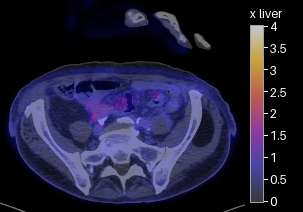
18F-FDG PET/CT, transverse slice; fused image.
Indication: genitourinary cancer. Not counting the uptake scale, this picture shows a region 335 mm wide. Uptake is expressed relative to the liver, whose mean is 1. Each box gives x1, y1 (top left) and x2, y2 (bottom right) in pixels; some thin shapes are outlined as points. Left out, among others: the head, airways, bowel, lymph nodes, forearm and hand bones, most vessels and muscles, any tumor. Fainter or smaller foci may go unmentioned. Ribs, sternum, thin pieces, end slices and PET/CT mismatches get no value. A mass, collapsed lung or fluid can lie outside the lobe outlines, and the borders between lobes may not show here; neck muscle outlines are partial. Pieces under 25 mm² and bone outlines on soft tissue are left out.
Pelvis.
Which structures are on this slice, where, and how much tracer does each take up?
Outlined structures:
Left iliac artery: x1=137 y1=117 x2=150 y2=129
Right iliac artery: x1=96 y1=110 x2=108 y2=122
Left iliac vein: x1=122 y1=115 x2=136 y2=127
Right iliac vein: x1=93 y1=125 x2=100 y2=135
Left paraspinal muscles: x1=129 y1=178 x2=150 y2=196; about 0.3 x liver
Right paraspinal muscles: x1=93 y1=177 x2=119 y2=197; about 0.3 x liver
Left gluteus medius: outline 211,109 215,111 219,119 219,135 215,146 205,157 175,175 173,173 175,166 190,145 202,147 211,141 214,134; about 0.3 x liver
Right gluteus medius: outline 26,132 34,134 36,139 57,156 72,177 69,178 33,150 27,141; about 0.3 x liver
Left iliacus muscle: outline 189,102 193,114 183,137 173,144 165,143 165,138 184,118; about 0.4 x liver
Left psoas muscle: x1=150 y1=114 x2=171 y2=133; about 0.4 x liver
Right iliacus muscle: outline 48,121 76,147 75,150 71,151 63,148 53,138 48,127; about 0.4 x liver
Right psoas muscle: x1=71 y1=121 x2=91 y2=139; about 0.3 x liver
Left iliac bone: outline 191,89 201,94 201,116 198,127 172,166 166,185 159,193 156,193 153,184 154,168 162,160 166,148 174,148 184,139 194,116 194,108 189,95; about 0.5 x liver
Right iliac bone: outline 38,99 42,99 43,116 52,139 65,152 78,154 78,159 88,178 87,194 77,187 69,167 39,135 31,115 26,117 26,108; about 0.5 x liver
Sacrum: x1=81 y1=129 x2=164 y2=172 and outline 134,164 141,167 143,175 131,175 125,180 123,186 120,178 116,175 101,176 108,166 114,168 119,175 123,176; about 0.5 x liver